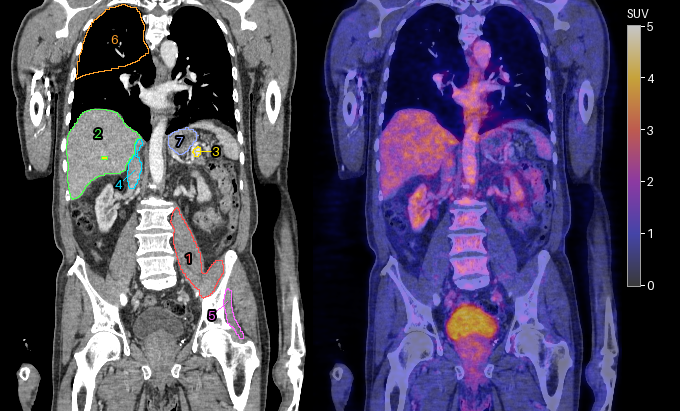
18F-FDG PET/CT, coronal slice; CT on the left, PET fused with CT on the right.
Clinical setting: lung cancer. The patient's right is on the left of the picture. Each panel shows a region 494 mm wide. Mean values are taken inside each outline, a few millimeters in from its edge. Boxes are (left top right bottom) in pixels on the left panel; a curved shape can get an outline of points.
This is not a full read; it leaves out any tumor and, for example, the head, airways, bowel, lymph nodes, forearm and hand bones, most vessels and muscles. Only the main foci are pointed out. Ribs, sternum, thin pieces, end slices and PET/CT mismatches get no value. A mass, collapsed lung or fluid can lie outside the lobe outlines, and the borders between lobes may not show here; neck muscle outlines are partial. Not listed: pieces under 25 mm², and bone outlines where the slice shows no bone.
The plane lies in the middle of the trunk.
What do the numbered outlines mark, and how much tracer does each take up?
1: left iliopsoas, SUVmean about 0.9
2: liver, SUVmean about 2.4
3: portal and splenic vein
4: inferior vena cava, SUVmean about 2.1, similar to the liver
5: left gluteus minimus, SUVmean about 1.0
6: right upper lobe, SUVmean about 0.5, well below the liver
7: stomach, SUVmean about 1.4, below the liver
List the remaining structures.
Left adrenal gland: (168 159 175 166)
Urinary bladder: (133 314 182 341); peak SUV 4.4 in this picture
Left kidney: (192 172 210 201)
Right kidney: (94 184 116 231); SUVmean about 2.6, similar to the liver
Left lower lobe: (166 39 235 133); SUVmean about 0.6, well below the liver
Right lower lobe: (69 52 154 140); SUVmean about 0.6, well below the liver
Left upper lobe: (168 6 228 55); SUVmean about 0.6, well below the liver
Pancreas: (194 157 204 164)
Spleen: outline 199,121 208,121 231,134 237,146 237,158 229,158 225,155 223,144 216,137 214,131 200,126 190,126; SUVmean about 1.6, below the liver
Left atrium: (143 89 165 107)
Aorta: (149 118 165 183) and (160 39 177 68); SUVmean about 2.2, similar to the liver
Pulmonary artery: (190 72 193 76)
Left gluteus medius: (229 262 254 334); SUVmean about 0.7
Right gluteus medius: (62 275 79 347); SUVmean about 0.8
Right gluteus minimus: (74 288 92 342); SUVmean about 0.7
Right iliopsoas: (87 217 137 304); SUVmean about 0.8
Left ilium and acetabulum: outline 229,250 232,250 236,255 231,272 226,279 222,299 223,319 229,327 225,330 226,332 211,331 203,338 199,338 196,341 196,349 193,351 194,335 201,321 202,301 215,291 223,278 226,269 226,254; SUVmean about 1.0
Left inferior pubic (ischiopubic) ramus: (170 364 179 377)
Right ilium and acetabulum: outline 77,256 83,262 86,276 92,288 108,304 116,307 118,321 122,327 129,350 128,354 124,353 123,344 118,343 111,336 106,334 96,336 91,331 94,323 91,297 75,273 67,274; SUVmean about 0.9
Right inferior pubic (ischiopubic) ramus: (141 365 150 379)
Sacrum: (142 277 175 289); SUVmean about 1.2
Left femur: (201 329 258 410); SUVmean about 0.7
Right femur: (71 332 119 410); SUVmean about 0.7
Left humerus: (266 80 279 123); SUVmean about 0.9
Right humerus: (30 85 42 126); SUVmean about 0.9
Left scapula: outline 219,0 232,2 254,0 244,13 246,19 254,22 253,30 241,28 239,12 228,3; SUVmean about 0.8
Right scapula: outline 55,0 65,0 70,7 84,7 100,0 92,6 74,13 67,22 67,34 60,37 57,37 56,32 65,25 66,11; SUVmean about 0.9
Vertebrae (parts of 7 levels): (137 0 155 8) and (160 0 179 8) and (148 14 165 33) and (148 34 163 46) and (141 198 171 203) and (137 207 172 229) and (135 232 172 254) and (138 256 174 276); SUVmean about 1.9
Right ribs: (107 0 136 5) and (143 14 147 22) and (83 20 92 29) and (76 42 81 53) and (71 69 75 81) and (68 91 73 102) and (65 112 70 124) and (60 139 64 150) and (62 161 65 170) and (65 191 68 199)
Left ribs: (187 0 201 4) and (167 16 171 23) and (217 20 226 33) and (227 43 233 55) and (232 67 236 79) and (232 89 237 100) and (234 110 239 121) and (238 131 242 141) and (240 153 243 163) and (240 182 242 188)
Increased uptake in or close to the urinary bladder lies at (141 327 148 331), (143 310 159 322) and (151 315 173 329); highest among them: peak SUV 4.4 in this picture.